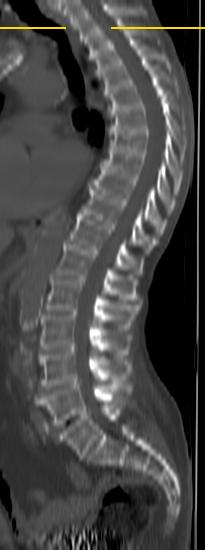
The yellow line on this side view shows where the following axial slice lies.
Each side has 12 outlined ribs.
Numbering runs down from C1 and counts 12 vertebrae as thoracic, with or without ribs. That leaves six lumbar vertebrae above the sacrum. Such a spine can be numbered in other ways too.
Level: T2.
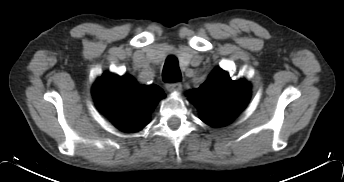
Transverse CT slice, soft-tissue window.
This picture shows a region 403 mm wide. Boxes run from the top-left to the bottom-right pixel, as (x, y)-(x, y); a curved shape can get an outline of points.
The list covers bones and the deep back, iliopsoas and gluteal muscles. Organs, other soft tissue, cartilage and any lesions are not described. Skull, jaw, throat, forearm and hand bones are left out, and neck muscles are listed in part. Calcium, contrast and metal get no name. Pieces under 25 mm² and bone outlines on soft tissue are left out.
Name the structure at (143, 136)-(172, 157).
Right paraspinal muscles.
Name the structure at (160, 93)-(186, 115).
T2.
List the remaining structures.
Right ribs: (110, 63)-(124, 75) and (89, 69)-(99, 82) and outline (90, 106) (102, 119) (123, 135) (132, 135) (142, 131) (156, 118) (157, 122) (155, 126) (141, 135) (120, 136) (104, 128) (92, 113)
Left ribs: (220, 58)-(233, 75) and (239, 66)-(253, 79) and (239, 91)-(260, 122) and (188, 112)-(201, 124)
Right scapula: outline (51, 91) (60, 95) (66, 121) (81, 137) (94, 140) (108, 138) (116, 145) (106, 143) (104, 148) (98, 148) (96, 145) (86, 146) (91, 144) (77, 140) (72, 153) (62, 152) (60, 145) (65, 136) (58, 121) (57, 110) (44, 98) (44, 94)
Left clavicle: (190, 37)-(211, 50)
Right clavicle: (131, 32)-(152, 46)
Left scapula: outline (288, 87) (298, 89) (300, 95) (289, 102) (283, 111) (280, 137) (285, 145) (278, 149) (273, 147) (273, 131) (269, 128) (245, 135) (272, 117) (279, 96)
Left paraspinal muscles: (182, 133)-(207, 156)
Part of T3: outline (167, 116) (165, 122) (171, 131) (180, 127) (180, 116) (197, 126) (179, 141) (178, 159) (175, 142) (170, 136) (146, 136) (152, 127)